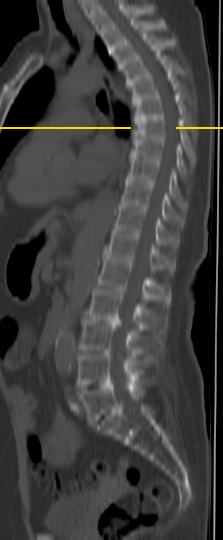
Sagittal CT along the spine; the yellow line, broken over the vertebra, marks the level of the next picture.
The line runs through the body of T7.
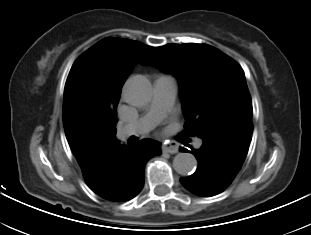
Transverse CT slice, soft-tissue window.
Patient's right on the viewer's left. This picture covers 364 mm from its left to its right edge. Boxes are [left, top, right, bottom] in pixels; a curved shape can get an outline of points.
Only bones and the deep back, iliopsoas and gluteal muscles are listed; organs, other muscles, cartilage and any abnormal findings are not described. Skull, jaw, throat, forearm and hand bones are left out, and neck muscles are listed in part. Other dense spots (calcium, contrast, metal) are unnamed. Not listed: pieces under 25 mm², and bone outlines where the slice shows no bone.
| Structure | Location |
|---|---|
| part of T6 | [161, 203, 163, 210] |
| T7 vertebra | outline 155,161 161,161 170,168 172,184 156,184 152,189 153,193 159,197 170,192 184,195 189,199 188,203 175,198 163,201 150,199 135,207 136,202 150,191 147,169 |
| left 4th rib | [240, 62, 250, 79] |
| left 5th rib | [252, 98, 257, 118] |
| left 6th rib | [247, 135, 255, 161] |
| left 7th rib | [195, 192, 227, 202] |
| right 4th rib | [60, 62, 70, 94] |
| right 5th rib | [61, 134, 71, 160] |
| right 6th rib | [80, 182, 97, 202] |
| right 7th rib | [120, 196, 141, 209] |
| sternum | [147, 35, 165, 46] |
| left scapula | [251, 152, 276, 182] |
| right scapula | [39, 150, 61, 179] |
| left deep back muscles | [166, 201, 191, 212] |
| right deep back muscles | [138, 202, 159, 212] |